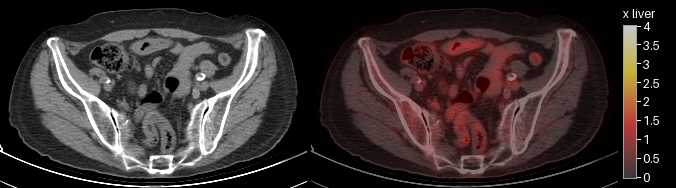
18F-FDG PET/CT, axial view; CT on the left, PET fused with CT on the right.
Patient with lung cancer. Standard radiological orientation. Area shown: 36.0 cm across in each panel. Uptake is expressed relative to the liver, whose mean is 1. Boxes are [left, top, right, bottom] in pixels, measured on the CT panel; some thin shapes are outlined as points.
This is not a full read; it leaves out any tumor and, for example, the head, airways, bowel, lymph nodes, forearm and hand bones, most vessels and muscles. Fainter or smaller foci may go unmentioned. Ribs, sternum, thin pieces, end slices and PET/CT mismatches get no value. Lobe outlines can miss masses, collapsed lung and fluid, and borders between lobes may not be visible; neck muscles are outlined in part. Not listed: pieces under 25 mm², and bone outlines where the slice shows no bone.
Pelvic level.
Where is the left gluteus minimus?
At [240, 72, 255, 92].
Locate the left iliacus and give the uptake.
Outline 245,50 246,62 239,78 229,88 216,91 213,85 233,70; mean uptake 0.2 times the liver's.
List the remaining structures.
Left ilium: outline 250,29 263,32 258,43 254,70 231,99 214,149 204,154 202,122 209,107 207,101 229,90 243,74 249,51 246,32; mean uptake 0.3 times the liver's
Right iliac vein: [104, 84, 111, 91]
Right iliac artery: [103, 78, 109, 83]
Left iliac artery: [195, 73, 204, 80]
Right gluteus maximus: outline 44,114 55,116 78,129 96,146 118,159 122,167 118,168 88,156 61,141 43,125 41,116; mean uptake 0.2 times the liver's
Sacrum: outline 202,102 206,104 201,118 203,154 198,160 191,165 178,165 168,173 151,173 139,166 125,166 119,153 118,128 112,111 120,114 126,121 122,135 124,149 130,155 144,164 153,156 167,155 172,157 171,161 175,164 182,159 183,152 189,146 187,128 194,108; mean uptake 0.3 times the liver's
Left gluteus maximus: outline 254,117 259,118 259,124 246,140 224,156 210,159 233,130; mean uptake 0.2 times the liver's
Right gluteus minimus: outline 48,53 52,57 56,74 61,83 79,104 66,97 54,84 47,61
Left iliac vein: [198, 81, 208, 90]
Right gluteus medius: outline 39,58 45,61 52,87 86,118 87,127 56,112 44,110 37,104 32,87 32,71; mean uptake 0.3 times the liver's
Left psoas: [199, 61, 215, 77]
Left gluteus medius: outline 266,52 272,55 275,70 263,104 227,128 229,113 240,96 257,79; mean uptake 0.2 times the liver's
Right ilium: outline 50,38 57,39 60,55 70,76 110,110 118,136 117,153 102,142 82,101 62,84 47,43; mean uptake 0.6 times the liver's
Right iliopsoas: [65, 58, 102, 94]; mean uptake 0.3 times the liver's